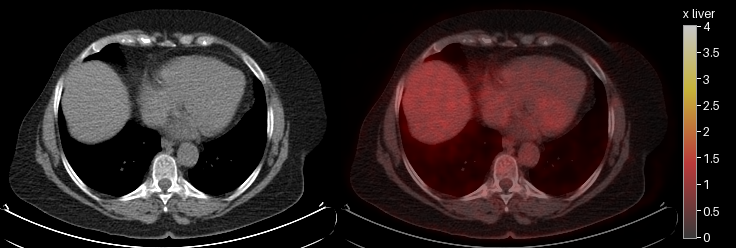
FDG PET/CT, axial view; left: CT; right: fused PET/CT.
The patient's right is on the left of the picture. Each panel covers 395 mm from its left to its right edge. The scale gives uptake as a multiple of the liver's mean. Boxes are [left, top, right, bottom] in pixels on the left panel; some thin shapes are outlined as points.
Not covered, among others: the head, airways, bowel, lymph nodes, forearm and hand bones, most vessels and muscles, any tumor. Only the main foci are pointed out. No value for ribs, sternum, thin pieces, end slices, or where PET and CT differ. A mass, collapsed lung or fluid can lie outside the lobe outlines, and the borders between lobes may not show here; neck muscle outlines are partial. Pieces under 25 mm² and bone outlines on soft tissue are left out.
Level of the lung bases and upper abdomen.
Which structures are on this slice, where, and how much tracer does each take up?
[{"structure": "liver", "location": "[62, 60, 129, 141]", "uptake": "here 1.0 times the whole liver's mean"}, {"structure": "left lower lobe", "location": "[189, 106, 266, 194]", "uptake": "mean uptake 0.3 times the liver's"}, {"structure": "right lower lobe", "location": "[58, 107, 160, 196]", "uptake": "mean uptake 0.4 times the liver's"}, {"structure": "right middle lobe", "location": "[86, 43, 121, 59]"}, {"structure": "left upper lobe", "location": "[254, 80, 265, 105]"}, {"structure": "myocardium", "location": "outline 227,68 236,69 243,74 246,81 243,98 225,127 212,134 204,134 199,129 214,124 223,116 239,91 240,77 235,73 222,76 183,108 179,100 200,81", "uptake": "mean uptake 0.6 times the liver's"}, {"structure": "left atrium", "location": "[168, 114, 196, 136]"}, {"structure": "right atrium", "location": "[137, 80, 173, 123]", "uptake": "mean uptake 0.8 times the liver's"}, {"structure": "left ventricle", "location": "[184, 74, 240, 128]", "uptake": "mean uptake 0.8 times the liver's"}, {"structure": "right ventricle", "location": "[155, 56, 227, 100]", "uptake": "mean uptake 0.6 times the liver's"}, {"structure": "aorta", "location": "[177, 142, 198, 167]", "uptake": "mean uptake 0.7 times the liver's"}, {"structure": "inferior vena cava", "location": "[143, 118, 165, 124]"}, {"structure": "left deep back muscles", "location": "[170, 197, 210, 214]", "uptake": "mean uptake 0.3 times the liver's"}, {"structure": "right deep back muscles", "location": "[120, 197, 160, 216]", "uptake": "mean uptake 0.3 times the liver's"}, {"structure": "vertebrae (parts of two levels)", "location": "[144, 155, 185, 196] and [160, 194, 170, 202]", "uptake": "mean uptake 0.8 times the liver's"}, {"structure": "right ribs", "location": "[82, 45, 96, 57] and [54, 83, 61, 114] and outline 63,158 86,189 98,200 87,194 74,181 66,169 and [122, 180, 150, 200]"}, {"structure": "left ribs", "location": "[246, 59, 264, 82] and [267, 110, 272, 138] and outline 257,168 259,168 258,172 251,183 233,199 226,200 237,191 and [179, 177, 205, 197]"}]